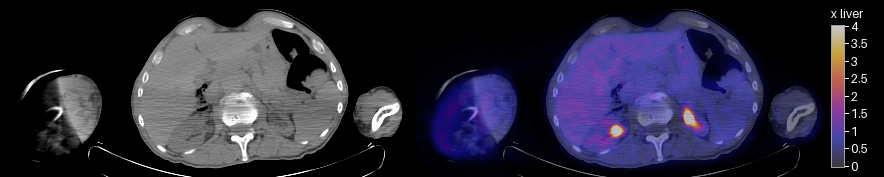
[18F]FDG PET/CT, transverse slice; CT on the left, PET fused with CT on the right.
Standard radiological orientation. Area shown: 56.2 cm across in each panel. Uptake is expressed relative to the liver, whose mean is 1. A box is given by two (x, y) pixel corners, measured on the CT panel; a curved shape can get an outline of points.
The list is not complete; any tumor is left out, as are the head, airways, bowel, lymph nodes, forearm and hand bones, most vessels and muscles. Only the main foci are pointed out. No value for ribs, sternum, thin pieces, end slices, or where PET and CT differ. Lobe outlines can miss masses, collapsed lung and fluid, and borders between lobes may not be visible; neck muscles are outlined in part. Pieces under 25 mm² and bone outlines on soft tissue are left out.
Abdomen.
On this slice:
- Left kidney: (268, 100)-(294, 139); mean uptake 1.5 times the liver's
- Right kidney: (169, 118)-(203, 151); mean uptake 1.1 times the liver's
- Liver: (142, 29)-(269, 144); mean uptake on this slice 1.0 times the whole liver's mean
- Pancreas: outline (247, 53) (257, 56) (259, 72) (274, 81) (280, 96) (272, 94) (268, 89) (259, 85) (254, 68) (245, 60) (232, 72) (221, 72) (217, 68) (219, 64) (241, 58); mean uptake 0.8 times the liver's
- Spleen: (294, 83)-(335, 140); mean uptake 0.7 times the liver's
- Stomach: (259, 35)-(286, 86); mean uptake 1.0 times the liver's
- Aorta: (221, 76)-(244, 90); mean uptake 0.8 times the liver's
- Inferior vena cava: (205, 82)-(221, 102); mean uptake 0.8 times the liver's
- Left deep back muscles: (249, 134)-(297, 157); mean uptake 0.5 times the liver's
- Right deep back muscles: (193, 142)-(239, 162); mean uptake 0.5 times the liver's
- Left psoas: (259, 107)-(265, 124)
- Right psoas: (213, 115)-(221, 131)
- Left humerus: (372, 103)-(398, 130); mean uptake 0.2 times the liver's
- Vertebrae (parts of two levels): (222, 94)-(256, 126) and outline (248, 134) (251, 134) (252, 137) (245, 145) (246, 159) (244, 160) (240, 145) (231, 138) (232, 136) (242, 138)
- Right ribs: (143, 75)-(147, 81) and (138, 88)-(141, 96) and (139, 115)-(142, 125) and (158, 146)-(164, 151) and (185, 150)-(193, 153)
- Left ribs: (316, 45)-(323, 52) and (330, 63)-(335, 71) and (338, 81)-(341, 89) and (338, 103)-(341, 111) and (321, 129)-(327, 135)
Increased uptake in or close to the left kidney lies at (267, 107)-(284, 128); peak above 4 times the liver's mean, the top of the scale. On PET there is increased uptake at (194, 124)-(209, 137), in or next to the right kidney (peak above 4 times the liver's mean, the top of the scale).